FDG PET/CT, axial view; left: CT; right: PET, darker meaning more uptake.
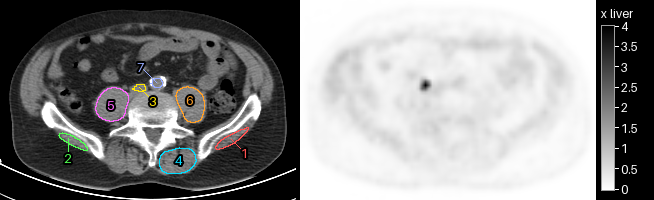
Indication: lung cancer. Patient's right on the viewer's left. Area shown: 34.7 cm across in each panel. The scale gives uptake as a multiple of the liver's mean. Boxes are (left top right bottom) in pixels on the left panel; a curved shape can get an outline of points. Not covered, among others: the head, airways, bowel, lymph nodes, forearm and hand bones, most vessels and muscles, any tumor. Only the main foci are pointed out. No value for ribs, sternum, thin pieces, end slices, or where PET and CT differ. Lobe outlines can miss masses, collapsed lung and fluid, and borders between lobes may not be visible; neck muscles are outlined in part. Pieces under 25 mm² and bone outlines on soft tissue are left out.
Level of the iliac crests.
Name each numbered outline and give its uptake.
1: left gluteus medius
2: right gluteus medius
3: inferior vena cava
4: left deep back muscles, mean uptake 0.3 times the liver's
5: right psoas, mean uptake 0.4 times the liver's
6: left psoas, mean uptake 0.4 times the liver's
7: aorta
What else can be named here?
Right deep back muscles: (106 143 146 173); mean uptake 0.4 times the liver's
Left ilium: outline 253,95 260,104 258,116 250,117 235,131 218,138 207,155 200,158 198,154 202,139 229,124; mean uptake 0.5 times the liver's
Right ilium: outline 46,102 51,103 74,128 96,138 102,147 103,156 97,157 73,134 49,126 42,117; mean uptake 0.6 times the liver's
Vertebra: outline 136,108 142,112 158,113 174,110 175,122 192,134 169,138 166,141 168,144 156,152 154,164 149,165 150,155 137,140 129,136 110,135 113,130 129,121 129,111; mean uptake 0.6 times the liver's
Further areas of uptake in the abdomen or pelvis: (121 81 129 89); peak uptake 3.9 times the liver's mean.